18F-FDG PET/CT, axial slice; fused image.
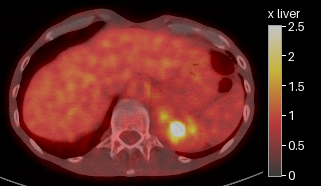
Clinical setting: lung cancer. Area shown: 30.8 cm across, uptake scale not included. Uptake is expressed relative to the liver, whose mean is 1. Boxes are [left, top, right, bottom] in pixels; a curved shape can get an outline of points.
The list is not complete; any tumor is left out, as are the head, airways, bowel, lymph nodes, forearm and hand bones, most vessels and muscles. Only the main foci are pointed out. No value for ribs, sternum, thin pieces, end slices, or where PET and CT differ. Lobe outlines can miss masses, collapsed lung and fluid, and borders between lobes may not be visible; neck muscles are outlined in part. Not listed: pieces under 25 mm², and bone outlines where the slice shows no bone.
Lower chest and upper abdomen.
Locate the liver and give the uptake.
At [22, 28, 202, 139]; here 1.0 times the whole liver's mean.
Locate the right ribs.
At [22, 57, 29, 69] and [13, 85, 18, 96] and [14, 110, 17, 124] and [30, 139, 41, 152] and [69, 157, 81, 161].
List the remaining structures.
Aorta: [127, 80, 149, 99]; mean uptake 0.8 times the liver's
Stomach: [166, 56, 216, 110]; mean uptake 0.9 times the liver's
Left deep back muscles: [137, 151, 179, 174]; mean uptake 0.4 times the liver's
Right deep back muscles: [81, 152, 125, 174]; mean uptake 0.4 times the liver's
Left ribs: [237, 56, 245, 68] and [244, 80, 249, 91] and [244, 106, 248, 120] and [221, 139, 232, 151] and [179, 157, 190, 161]
Right middle lobe: outline 98,22 101,23 82,40 68,45 61,45 53,41
Vertebra: [97, 107, 162, 159]; mean uptake 0.7 times the liver's
Left lower lobe: [183, 130, 235, 157]
Left kidney: [157, 107, 187, 143]; mean uptake 1.3 times the liver's
Spleen: [186, 91, 240, 142]; mean uptake 0.8 times the liver's
Right lower lobe: outline 51,42 65,46 33,71 21,97 20,120 28,132 20,122 17,96 24,70 31,58 40,48 and outline 111,106 109,121 103,131 94,141 77,147 77,150 89,147 79,155 59,156 45,150 30,136 52,145 65,147 77,144 102,127
Inferior vena cava: [106, 84, 119, 93]
Increased uptake in or close to the left kidney lies at [170, 122, 184, 136]; peak above 2.5 times the liver's mean, the top of the scale.